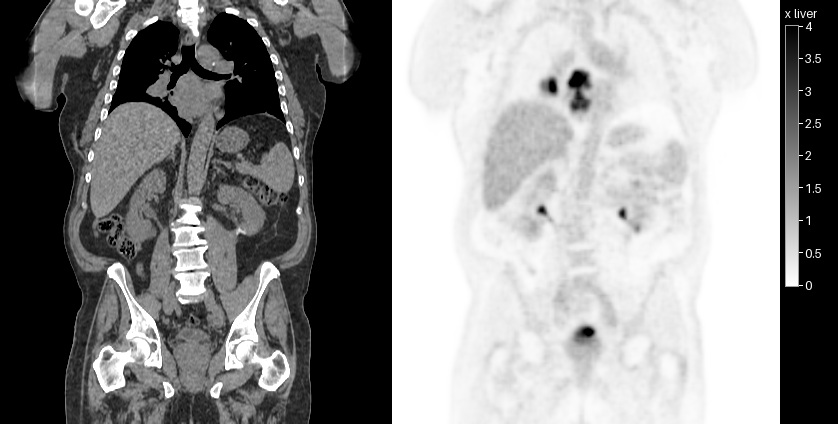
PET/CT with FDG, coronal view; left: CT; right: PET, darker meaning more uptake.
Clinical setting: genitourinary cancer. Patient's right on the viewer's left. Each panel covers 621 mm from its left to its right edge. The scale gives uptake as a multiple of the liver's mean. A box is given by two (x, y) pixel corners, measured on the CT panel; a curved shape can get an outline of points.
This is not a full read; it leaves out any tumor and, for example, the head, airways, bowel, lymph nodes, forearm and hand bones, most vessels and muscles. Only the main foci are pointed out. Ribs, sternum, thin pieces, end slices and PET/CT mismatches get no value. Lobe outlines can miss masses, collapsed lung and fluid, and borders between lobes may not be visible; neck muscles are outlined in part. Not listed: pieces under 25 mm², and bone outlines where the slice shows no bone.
The plane lies in the middle of the trunk.
Outlined structures:
Left adrenal gland: (212, 165)-(223, 179)
Right adrenal gland: (166, 148)-(174, 162)
Urinary bladder: (179, 328)-(208, 344); peak over 4 x liver, where the scale ends
Left kidney: (217, 186)-(264, 235); mean uptake 0.8 times the liver's
Right kidney: (126, 169)-(165, 239); mean uptake 1.0 times the liver's
Liver: (90, 103)-(180, 217); mean uptake on this slice 1.1 times the whole liver's mean
Left lower lobe: (216, 92)-(284, 128); mean uptake 0.1 times the liver's
Right lower lobe: outline (117, 86) (143, 88) (146, 97) (151, 101) (161, 101) (163, 103) (167, 99) (174, 107) (178, 117) (189, 124) (189, 132) (185, 136) (169, 113) (162, 110) (160, 106) (145, 100) (127, 100) (117, 104) (109, 112); mean uptake 0.3 times the liver's
Right middle lobe: (118, 81)-(149, 89)
Left upper lobe: (207, 13)-(278, 98); mean uptake 0.3 times the liver's
Right upper lobe: (119, 21)-(177, 80); mean uptake 0.2 times the liver's
Spleen: (236, 143)-(293, 192); mean uptake 0.8 times the liver's
Stomach: (215, 128)-(249, 153); mean uptake 0.7 times the liver's
Left atrium: (189, 88)-(210, 108); mean uptake 1.0 times the liver's
Aorta: (186, 114)-(214, 194) and (197, 45)-(219, 65); mean uptake 0.8 times the liver's
Left iliac vein: (204, 289)-(223, 325); mean uptake 0.9 times the liver's
Right iliac vein: (164, 281)-(176, 314); mean uptake 1.0 times the liver's
Pulmonary artery: (215, 60)-(231, 72); mean uptake 0.9 times the liver's
Left gluteus medius: (265, 280)-(285, 344); mean uptake 0.3 times the liver's
Right gluteus medius: (94, 285)-(117, 348); mean uptake 0.3 times the liver's
Left gluteus minimus: (256, 296)-(269, 346); mean uptake 0.3 times the liver's
Right gluteus minimus: outline (115, 285) (118, 285) (125, 296) (129, 310) (129, 322) (124, 339) (115, 340) (113, 344) (109, 344) (109, 341) (113, 340) (117, 333) (121, 318) (121, 304); mean uptake 0.3 times the liver's
Left iliopsoas: (205, 218)-(260, 316); mean uptake 0.2 times the liver's
Right iliopsoas: (127, 231)-(171, 316); mean uptake 0.3 times the liver's
Left ilium and acetabulum: outline (264, 263) (271, 263) (278, 270) (279, 275) (277, 279) (272, 279) (267, 283) (255, 306) (253, 324) (258, 339) (255, 344) (244, 344) (237, 349) (237, 354) (243, 360) (242, 367) (226, 369) (226, 340) (229, 337) (232, 323) (256, 294); mean uptake 0.5 times the liver's
Left inferior pubic (ischiopubic) ramus and ischium: (210, 381)-(221, 397); mean uptake 0.4 times the liver's
Right ilium and acetabulum: outline (115, 263) (123, 266) (127, 290) (138, 305) (152, 317) (155, 323) (159, 344) (161, 345) (161, 367) (145, 365) (144, 362) (152, 351) (143, 342) (126, 337) (132, 324) (132, 317) (124, 291) (121, 290) (117, 281) (108, 275) (110, 266); mean uptake 0.5 times the liver's
Right inferior pubic (ischiopubic) ramus and ischium: (163, 381)-(173, 397); mean uptake 0.5 times the liver's
Sacrum: (181, 298)-(190, 303)
Left femur: (236, 341)-(289, 389); mean uptake 0.2 times the liver's
Right femur: (93, 338)-(149, 391); mean uptake 0.3 times the liver's
Right humerus: (74, 0)-(93, 16); mean uptake 0.3 times the liver's
Left scapula: (273, 0)-(287, 5)
Right scapula: (90, 0)-(125, 29); mean uptake 0.5 times the liver's
Vertebrae (parts of 7 levels): (179, 0)-(198, 7) and (181, 8)-(197, 22) and (187, 21)-(197, 35) and (179, 204)-(198, 224) and (173, 227)-(202, 245) and (174, 248)-(203, 271) and (176, 272)-(209, 294); mean uptake 0.7 times the liver's
Right ribs: (144, 17)-(156, 25) and (126, 30)-(136, 40) and (118, 51)-(124, 59) and (114, 66)-(119, 74) and (109, 81)-(116, 89) and (105, 94)-(110, 102) and (101, 109)-(107, 119) and (95, 129)-(100, 140) and (88, 152)-(93, 160) and (86, 173)-(90, 181) and (82, 203)-(85, 207)
Left ribs: (226, 8)-(238, 14) and (247, 19)-(257, 25) and (262, 38)-(269, 46) and (271, 54)-(278, 63) and (275, 71)-(281, 80) and (279, 86)-(284, 95) and (281, 101)-(287, 113) and (286, 122)-(292, 132) and (294, 148)-(298, 158) and (299, 176)-(302, 185) and (297, 208)-(301, 213)
On PET there is increased uptake at (227, 208)-(233, 219), in or next to the left kidney (peak uptake 3.8 times the liver's mean). Increased uptake in or close to the right kidney lies at (145, 206)-(154, 215); peak uptake 3.9 times the liver's mean.
An area of increased uptake lies in the chest, near the midline, next to the left atrium, covering (174, 69)-(200, 112); peak over 4 x liver, where the scale ends. Focal uptake in the chest, right of the midline, next to the right upper lobe, at (148, 77)-(166, 95): peak over 4 x liver, where the scale ends.